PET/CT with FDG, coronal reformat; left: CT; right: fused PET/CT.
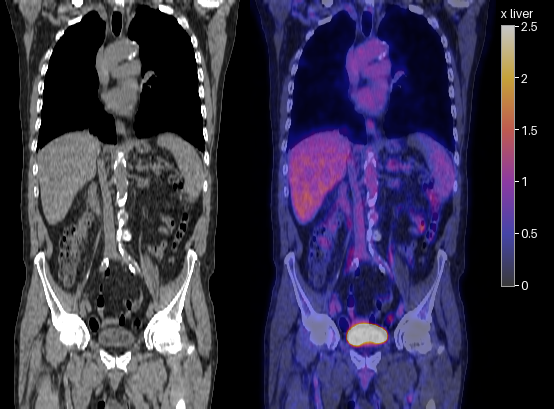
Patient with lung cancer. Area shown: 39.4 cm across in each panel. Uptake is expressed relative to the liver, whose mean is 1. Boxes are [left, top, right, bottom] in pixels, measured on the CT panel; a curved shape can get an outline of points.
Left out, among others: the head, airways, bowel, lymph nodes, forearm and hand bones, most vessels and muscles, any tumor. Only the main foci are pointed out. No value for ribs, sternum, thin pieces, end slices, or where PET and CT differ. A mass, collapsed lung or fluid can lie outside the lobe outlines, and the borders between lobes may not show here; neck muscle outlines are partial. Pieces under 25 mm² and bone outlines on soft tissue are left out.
The plane lies in the middle of the trunk.
Outlined structures:
- Left adrenal gland: [136, 159, 148, 171]
- Urinary bladder: [99, 328, 134, 346]; peak over 2.5 x liver, where the scale ends
- Liver: [38, 131, 99, 224]; here 1.1 times the whole liver's mean
- Left lower lobe: [134, 87, 204, 152]; mean uptake 0.2 times the liver's
- Right lower lobe: [37, 100, 115, 149]; mean uptake 0.2 times the liver's
- Right middle lobe: [42, 72, 98, 115]; mean uptake 0.2 times the liver's
- Left upper lobe: [128, 6, 197, 102]; mean uptake 0.2 times the liver's
- Right upper lobe: [46, 12, 104, 77]; mean uptake 0.2 times the liver's
- Pancreas: [152, 165, 159, 174]
- Spleen: [156, 134, 203, 202]; mean uptake 0.7 times the liver's
- Stomach: [135, 140, 149, 152]
- Left atrium: [104, 84, 134, 115]; mean uptake 0.8 times the liver's
- Aorta: [113, 147, 127, 205] and [105, 44, 137, 68] and [119, 215, 125, 224]; mean uptake 0.9 times the liver's
- Left iliac artery: [126, 256, 139, 271] and [149, 303, 152, 308]
- Left common iliac artery: [119, 244, 123, 252]
- Right iliac artery: [100, 259, 107, 271] and [80, 303, 83, 308]
- Left common iliac vein: [110, 247, 117, 258]
- Left external iliac vein: [146, 309, 152, 317]
- Right common iliac vein: [104, 247, 110, 258]
- Right external iliac vein: [80, 309, 85, 317]
- Inferior vena cava: [98, 162, 114, 246]
- Portal and splenic vein: [153, 162, 165, 168]
- Pulmonary artery: [111, 59, 140, 77]; mean uptake 0.8 times the liver's
- Left gluteus medius: [192, 265, 208, 333]; mean uptake 0.3 times the liver's
- Right gluteus medius: [23, 278, 36, 327]; mean uptake 0.3 times the liver's
- Left gluteus minimus: [184, 287, 196, 333]; mean uptake 0.3 times the liver's
- Right gluteus minimus: [36, 281, 47, 330]; mean uptake 0.3 times the liver's
- Left iliopsoas: [142, 259, 186, 311] and [170, 359, 178, 371]; mean uptake 0.3 times the liver's
- Right iliopsoas: [48, 275, 77, 314] and [46, 343, 63, 364]; mean uptake 0.4 times the liver's
- Left ilium and acetabulum: outline 189,250 193,250 196,258 194,259 192,274 183,297 179,330 174,330 173,327 162,327 153,339 151,337 152,346 151,349 148,349 144,339 146,328 154,315 167,309 176,293 182,289 187,277 187,253; mean uptake 0.3 times the liver's
- Left pubic bone: [116, 353, 130, 371]
- Right ilium and acetabulum: outline 38,253 43,253 44,274 55,299 58,300 61,308 68,315 77,315 88,331 89,346 85,346 84,349 78,349 76,343 72,342 70,334 66,330 59,330 53,324 51,309 34,261; mean uptake 0.4 times the liver's
- Right pubic body: [100, 350, 114, 367]; mean uptake 0.5 times the liver's
- Right clavicle: [72, 0, 82, 5]
- Left femur: [153, 325, 183, 355] and [176, 397, 184, 408] and [187, 347, 193, 355]; mean uptake 0.2 times the liver's
- Right femur: [59, 331, 74, 346]
- Left humerus: [197, 0, 222, 5]
- Vertebra: [115, 0, 123, 2]
- Right ribs: [69, 19, 80, 24] and [56, 31, 63, 40] and [45, 50, 51, 58] and [42, 66, 47, 74] and [39, 81, 42, 93] and [37, 100, 41, 111] and [35, 119, 39, 130] and [31, 140, 36, 152] and [33, 165, 36, 174] and [34, 187, 37, 196]
- Left ribs: [160, 3, 171, 11] and [178, 19, 188, 27] and [191, 37, 196, 46] and [195, 53, 200, 61] and [198, 69, 203, 80] and [199, 87, 203, 96] and [201, 106, 205, 118] and [203, 128, 207, 139] and [204, 153, 208, 164] and [204, 181, 206, 189]